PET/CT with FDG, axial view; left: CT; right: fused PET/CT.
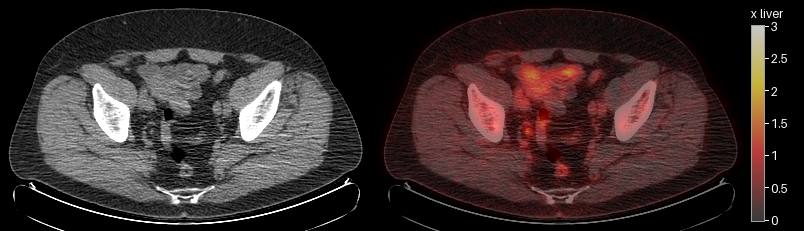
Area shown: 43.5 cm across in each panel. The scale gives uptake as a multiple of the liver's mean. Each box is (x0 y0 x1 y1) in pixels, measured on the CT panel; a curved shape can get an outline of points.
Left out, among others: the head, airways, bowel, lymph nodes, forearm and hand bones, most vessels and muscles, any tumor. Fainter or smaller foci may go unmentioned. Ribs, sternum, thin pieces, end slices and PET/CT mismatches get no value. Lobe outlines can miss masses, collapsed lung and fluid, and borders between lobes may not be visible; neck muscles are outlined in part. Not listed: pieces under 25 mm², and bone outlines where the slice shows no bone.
Pelvis.
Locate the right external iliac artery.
At (139 86 146 106).
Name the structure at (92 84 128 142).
Right ilium, mean uptake 0.8 times the liver's.
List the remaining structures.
Left gluteus minimus: outline 291,80 301,83 293,111 276,131 267,134 267,128 281,107 284,87; mean uptake 0.3 times the liver's
Right gluteus medius: (39 89 86 150); mean uptake 0.3 times the liver's
Left gluteus medius: (261 82 328 150); mean uptake 0.3 times the liver's
Left external iliac vein: (213 102 221 114)
Right gluteus maximus: (45 144 157 201); mean uptake 0.3 times the liver's
Right iliopsoas: (85 67 135 106); mean uptake 0.4 times the liver's
Right gluteus minimus: outline 74,83 82,87 86,109 105,138 89,133 71,110 69,92; mean uptake 0.4 times the liver's
Left gluteus maximus: (212 149 319 200); mean uptake 0.2 times the liver's
Left external iliac artery: (224 103 230 115)
Sacrum: (157 187 213 203)
Left ilium: (239 81 280 140); mean uptake 0.6 times the liver's
Right external iliac vein: (142 98 153 111)
Left iliopsoas: (229 63 280 107); mean uptake 0.3 times the liver's